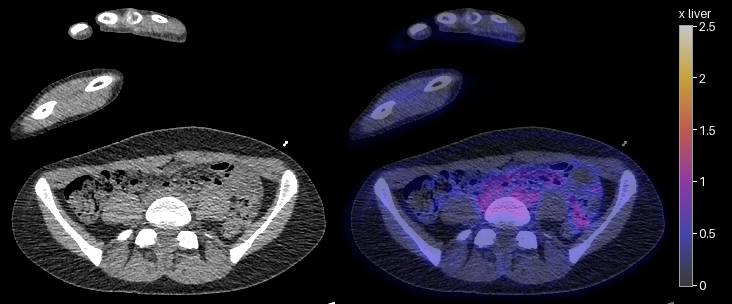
18F-FDG PET/CT, axial slice; left: CT; right: fused PET/CT.
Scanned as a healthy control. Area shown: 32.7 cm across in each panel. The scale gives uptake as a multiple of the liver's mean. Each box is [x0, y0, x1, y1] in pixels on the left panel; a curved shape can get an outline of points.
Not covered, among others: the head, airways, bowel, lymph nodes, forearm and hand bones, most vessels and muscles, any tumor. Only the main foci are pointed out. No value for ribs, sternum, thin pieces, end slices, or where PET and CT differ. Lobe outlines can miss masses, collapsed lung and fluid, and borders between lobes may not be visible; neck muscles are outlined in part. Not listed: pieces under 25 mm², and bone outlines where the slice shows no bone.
Lower abdomen, at the iliac crests.
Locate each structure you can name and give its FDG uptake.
On this slice:
- Left iliac artery: [188, 193, 195, 199]
- Right iliac artery: [150, 185, 160, 193]
- Left iliac vein: [159, 190, 194, 207]
- Right iliac vein: [142, 193, 155, 204]
- Left deep back muscles: [170, 250, 226, 283]; mean uptake 0.2 times the liver's
- Right deep back muscles: [105, 245, 160, 279]; mean uptake 0.2 times the liver's
- Left gluteus medius: outline 290,200 294,200 294,212 280,235 261,249 250,252 255,240; mean uptake 0.2 times the liver's
- Right gluteus medius: outline 41,207 52,214 64,232 77,243 81,253 71,252 51,235 42,219; mean uptake 0.2 times the liver's
- Left psoas: [196, 187, 229, 218]; mean uptake 0.2 times the liver's
- Left iliacus: [241, 219, 261, 239]
- Right psoas: [102, 191, 141, 222]; mean uptake 0.2 times the liver's
- Right iliacus: [61, 210, 97, 242]
- Left ilium: outline 285,170 294,174 297,189 271,224 241,254 237,263 231,263 231,248 243,243 272,213; mean uptake 0.5 times the liver's
- Right ilium: outline 41,177 46,179 53,204 61,216 90,245 101,251 98,266 65,232 36,193 36,183; mean uptake 0.5 times the liver's
- Vertebra: [145, 197, 190, 224] and [141, 239, 152, 244] and [181, 239, 190, 247]; mean uptake 0.8 times the liver's